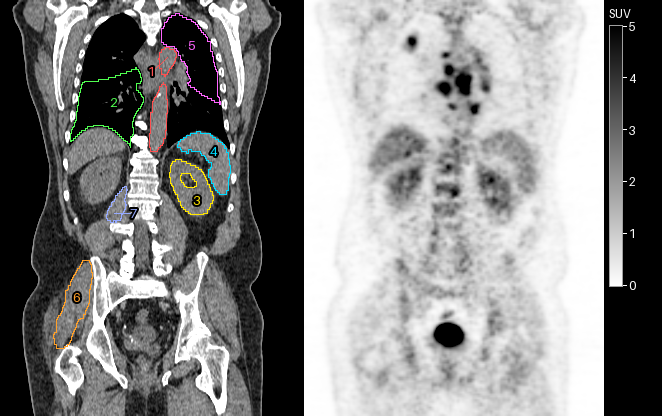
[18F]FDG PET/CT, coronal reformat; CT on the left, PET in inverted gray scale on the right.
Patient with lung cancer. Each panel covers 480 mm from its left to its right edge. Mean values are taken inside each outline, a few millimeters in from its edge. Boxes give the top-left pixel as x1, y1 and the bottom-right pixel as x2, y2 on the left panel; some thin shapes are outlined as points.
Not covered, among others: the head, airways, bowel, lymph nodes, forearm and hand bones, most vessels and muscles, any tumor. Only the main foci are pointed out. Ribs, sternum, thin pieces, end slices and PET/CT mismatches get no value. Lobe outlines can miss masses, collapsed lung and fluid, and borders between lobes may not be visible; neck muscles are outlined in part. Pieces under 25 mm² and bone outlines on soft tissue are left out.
The plane lies in the back part of the trunk.
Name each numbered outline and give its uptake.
1: aorta, SUVmean 1.9, below the liver
2: right lower lobe, SUVmean 0.7 outside the focus, well below the liver
3: left kidney, SUVmean 2.4, similar to the liver
4: spleen, SUVmean 2.1, below the liver
5: left upper lobe, SUVmean 0.6, well below the liver
6: right gluteus medius, SUVmean 0.8
7: right psoas, SUVmean 0.9
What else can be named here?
Urinary bladder: x1=133 y1=326 x2=154 y2=342; peak above SUV 5, the top of the scale
Right kidney: x1=80 y1=157 x2=120 y2=203; SUVmean 2.5, similar to the liver
Liver: x1=68 y1=127 x2=124 y2=173; SUVmean 2.6
Left lower lobe: x1=167 y1=84 x2=228 y2=147; SUVmean 0.7 away from the focus, well below the liver
Right upper lobe: x1=81 y1=13 x2=144 y2=81; SUVmean 0.6, well below the liver
Pulmonary artery: x1=176 y1=67 x2=180 y2=72
Right gluteus maximus: x1=46 y1=298 x2=56 y2=334; SUVmean 0.6
Left gluteus medius: x1=203 y1=262 x2=236 y2=340; SUVmean 1.0
Left gluteus minimus: outline 199,296 202,296 207,318 219,335 219,340 214,338 198,312; SUVmean 1.0
Right gluteus minimus: x1=76 y1=328 x2=87 y2=344
Left psoas: x1=159 y1=191 x2=183 y2=248; SUVmean 0.8
Left iliopsoas: x1=178 y1=264 x2=195 y2=289
Left ilium and acetabulum: outline 200,251 205,253 207,259 197,289 196,306 199,319 210,334 192,338 187,345 191,354 189,359 182,359 175,363 181,323 178,296 180,292 188,294 196,284 199,273 196,255; SUVmean 1.7
Left inferior pubic (ischiopubic) ramus and ischium: x1=161 y1=371 x2=170 y2=385
Right ilium, acetabulum and ischium: outline 91,257 97,257 104,270 103,286 109,310 102,323 108,337 116,372 125,377 126,387 122,387 119,380 103,368 86,346 86,339 93,325 94,272; SUVmean 1.8
Sacrum: x1=104 y1=272 x2=166 y2=308; SUVmean 1.5
Left clavicle: x1=200 y1=0 x2=212 y2=5
Right clavicle: x1=78 y1=0 x2=95 y2=5
Left femur: x1=186 y1=334 x2=228 y2=415; SUVmean 1.4
Right femur: x1=55 y1=345 x2=83 y2=394; SUVmean 1.0
Left humerus: x1=229 y1=0 x2=245 y2=18; SUVmean 0.6
Right humerus: x1=46 y1=0 x2=67 y2=16; SUVmean 0.7
Left scapula: outline 211,2 216,6 226,7 238,19 237,36 243,69 243,89 239,104 236,104 238,79 229,37 222,22 218,18 211,16 208,10; SUVmean 1.4
Right scapula: outline 82,2 87,6 86,16 81,20 75,21 70,26 61,56 59,93 63,108 60,110 54,91 53,78 53,52 57,29 55,19 68,6 79,6; SUVmean 1.2
Vertebrae (parts of 10 levels): x1=123 y1=0 x2=130 y2=3 and x1=133 y1=0 x2=144 y2=8 and x1=155 y1=0 x2=176 y2=6 and x1=135 y1=7 x2=160 y2=29 and x1=159 y1=7 x2=163 y2=8 and x1=144 y1=28 x2=158 y2=42 and x1=137 y1=144 x2=151 y2=156 and x1=131 y1=159 x2=155 y2=175 and x1=128 y1=180 x2=158 y2=198 and x1=129 y1=201 x2=155 y2=218 and x1=110 y1=223 x2=132 y2=235 and x1=149 y1=223 x2=156 y2=231 and x1=122 y1=240 x2=133 y2=261 and x1=152 y1=240 x2=169 y2=254 and x1=153 y1=255 x2=170 y2=273 and x1=120 y1=259 x2=132 y2=273; SUVmean 2.6 outside the focus
Right ribs: x1=125 y1=9 x2=134 y2=14 and x1=95 y1=17 x2=107 y2=25 and x1=84 y1=34 x2=89 y2=42 and x1=79 y1=51 x2=83 y2=57 and x1=76 y1=64 x2=80 y2=72 and x1=74 y1=77 x2=78 y2=87 and x1=72 y1=94 x2=77 y2=104 and x1=70 y1=111 x2=74 y2=121 and x1=65 y1=131 x2=69 y2=143 and x1=63 y1=159 x2=67 y2=170 and x1=64 y1=189 x2=67 y2=200 and x1=74 y1=217 x2=76 y2=222
Left ribs: x1=162 y1=9 x2=168 y2=16 and x1=197 y1=21 x2=206 y2=29 and x1=211 y1=39 x2=216 y2=46 and x1=216 y1=54 x2=220 y2=61 and x1=218 y1=67 x2=223 y2=76 and x1=220 y1=84 x2=224 y2=93 and x1=222 y1=99 x2=226 y2=108 and x1=224 y1=120 x2=228 y2=130 and x1=230 y1=144 x2=233 y2=155 and x1=231 y1=172 x2=235 y2=183 and x1=227 y1=204 x2=232 y2=211
Increased uptake in or close to the left kidney lies at x1=184 y1=176 x2=189 y2=183; peak above SUV 5, the top of the scale. Increased uptake in or close to the right kidney lies at x1=107 y1=171 x2=110 y2=177; peak SUV 4.2 in this picture.
Focal uptake in the chest, near the midline, next to the aorta and the right lower lobe, at x1=140 y1=64 x2=166 y2=95: peak above SUV 5, the top of the scale. Focal uptake at the edge of the right lower lobe, at x1=132 y1=81 x2=147 y2=95: peak above SUV 5, the top of the scale. Focal uptake at the edge of the left lower lobe, at x1=166 y1=103 x2=174 y2=113: peak above SUV 5, the top of the scale. There is a focus of increased uptake in the right lung field, in or next to the right upper lobe (peak above SUV 5, the top of the scale), at x1=104 y1=37 x2=111 y2=46. A focus of increased uptake lies in the chest, near the midline, at x1=138 y1=52 x2=144 y2=57; peak above SUV 5, the top of the scale. There is a focus of increased uptake in the spine (peak above SUV 5, the top of the scale), at x1=142 y1=165 x2=146 y2=168.